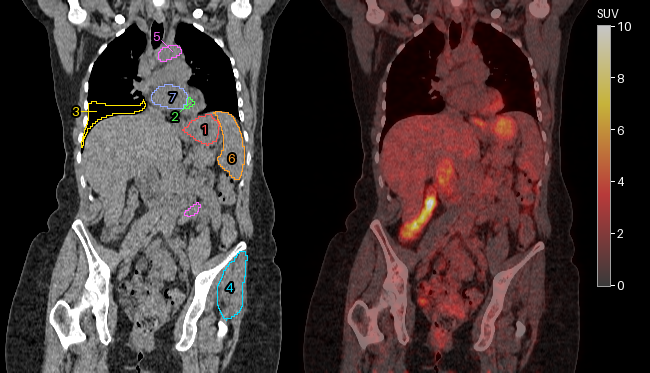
FDG PET/CT, coronal slice; left: CT; right: fused PET/CT.
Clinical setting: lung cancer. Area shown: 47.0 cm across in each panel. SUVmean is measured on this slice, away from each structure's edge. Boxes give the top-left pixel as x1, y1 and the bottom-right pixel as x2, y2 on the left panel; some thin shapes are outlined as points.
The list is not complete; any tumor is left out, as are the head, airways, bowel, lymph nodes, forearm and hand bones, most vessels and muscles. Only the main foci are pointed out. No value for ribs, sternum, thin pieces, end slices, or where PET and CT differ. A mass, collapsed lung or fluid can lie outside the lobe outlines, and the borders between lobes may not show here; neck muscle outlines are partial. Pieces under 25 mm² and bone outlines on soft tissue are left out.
The plane lies in the middle of the trunk.
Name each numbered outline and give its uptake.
1: stomach, SUVmean 3.7; in or next to it: peak SUV 5.6 in this picture
2: left ventricle
3: right lower lobe, SUVmean 0.5
4: left gluteus medius, SUVmean 0.8
5: aorta, SUVmean 1.4
6: spleen, SUVmean 1.9
7: left atrium, SUVmean 1.5
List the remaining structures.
Liver: x1=82 y1=114 x2=181 y2=224; SUVmean 2.2
Left lower lobe: x1=203 y1=90 x2=239 y2=119; SUVmean 0.6
Right middle lobe: x1=88 y1=86 x2=142 y2=104; SUVmean 0.6
Left upper lobe: x1=174 y1=22 x2=235 y2=102; SUVmean 0.6
Right upper lobe: x1=88 y1=24 x2=145 y2=95; SUVmean 0.5
Pancreas: x1=160 y1=165 x2=183 y2=190 and x1=194 y1=146 x2=214 y2=168; SUVmean 1.8
Myocardium: x1=182 y1=92 x2=203 y2=115; SUVmean 3.2
Left iliac artery: x1=176 y1=238 x2=184 y2=246
Right iliac artery: x1=142 y1=234 x2=151 y2=245
Left iliac vein: outline 166,225 169,227 169,237 175,240 186,255 188,261 187,269 182,269 179,257 168,243 168,238 163,231; SUVmean 1.6
Right iliac vein: x1=151 y1=219 x2=167 y2=233 and x1=124 y1=255 x2=133 y2=263; SUVmean 1.5
Inferior vena cava: x1=143 y1=107 x2=164 y2=125; SUVmean 1.6
Pulmonary artery: x1=144 y1=62 x2=186 y2=85; SUVmean 1.4
Left gluteus maximus: x1=201 y1=356 x2=217 y2=372 and x1=231 y1=313 x2=239 y2=327; SUVmean 0.7
Right gluteus medius: x1=49 y1=231 x2=75 y2=301; SUVmean 0.7
Left gluteus minimus: x1=212 y1=274 x2=219 y2=295 and x1=208 y1=302 x2=212 y2=310
Right gluteus minimus: outline 77,242 82,244 87,255 86,280 75,295 69,299 62,299 72,286 77,266 79,265; SUVmean 0.7
Left iliopsoas: x1=187 y1=229 x2=228 y2=273; SUVmean 0.8
Right iliopsoas: outline 149,208 155,208 157,215 141,246 129,258 123,258 112,267 109,267 107,262 99,256 95,247 91,245 90,236 102,246 117,251 135,219; SUVmean 0.9
Left hip bone: outline 239,242 244,242 245,248 232,256 212,277 204,296 202,310 195,319 195,333 190,346 186,350 177,350 176,345 182,338 184,317 194,299 196,276 199,272 208,270 223,261; SUVmean 1.5
Right ilium, acetabulum and ischium: outline 76,219 80,219 90,240 90,245 94,247 98,256 108,266 106,331 108,332 109,340 106,344 98,338 95,313 91,310 93,308 91,302 93,300 88,295 85,286 90,275 90,266 88,265 86,249 72,226; SUVmean 1.4
Left clavicle: x1=193 y1=9 x2=201 y2=18
Right clavicle: x1=115 y1=15 x2=123 y2=23
Left femur: x1=217 y1=321 x2=226 y2=338
Right femur: x1=49 y1=289 x2=95 y2=348; SUVmean 1.0
Left humerus: x1=231 y1=0 x2=250 y2=18; SUVmean 1.2
Right humerus: x1=68 y1=0 x2=85 y2=23; SUVmean 1.2
Vertebra: x1=153 y1=0 x2=163 y2=5
Right ribs: x1=116 y1=28 x2=123 y2=35 and x1=98 y1=45 x2=106 y2=53 and x1=88 y1=64 x2=92 y2=70 and x1=84 y1=82 x2=87 y2=91 and x1=84 y1=101 x2=87 y2=108 and x1=83 y1=114 x2=86 y2=126 and x1=79 y1=133 x2=81 y2=140 and x1=76 y1=152 x2=80 y2=160 and x1=81 y1=174 x2=84 y2=185 and x1=88 y1=195 x2=92 y2=200
Left ribs: x1=193 y1=22 x2=202 y2=31 and x1=215 y1=39 x2=222 y2=46 and x1=229 y1=58 x2=233 y2=65 and x1=234 y1=69 x2=237 y2=76 and x1=236 y1=82 x2=240 y2=91 and x1=238 y1=97 x2=241 y2=104 and x1=239 y1=111 x2=242 y2=119 and x1=243 y1=131 x2=247 y2=140 and x1=246 y1=152 x2=249 y2=162 and x1=240 y1=180 x2=242 y2=185
There is increased uptake at x1=103 y1=195 x2=137 y2=237, x1=140 y1=165 x2=153 y2=185 and x1=122 y1=300 x2=126 y2=303 (brightest of these: peak above SUV 10, the top of the scale).